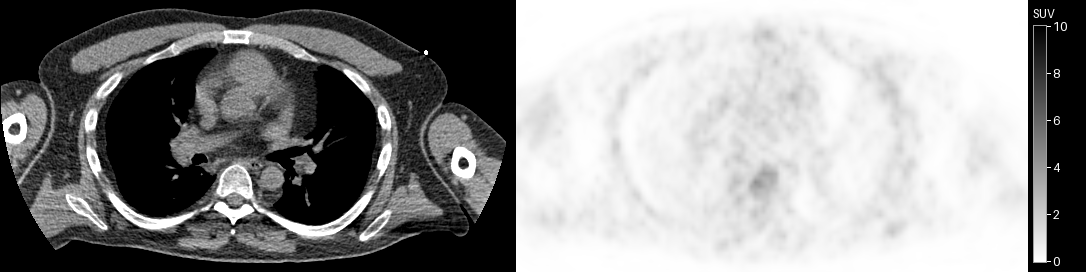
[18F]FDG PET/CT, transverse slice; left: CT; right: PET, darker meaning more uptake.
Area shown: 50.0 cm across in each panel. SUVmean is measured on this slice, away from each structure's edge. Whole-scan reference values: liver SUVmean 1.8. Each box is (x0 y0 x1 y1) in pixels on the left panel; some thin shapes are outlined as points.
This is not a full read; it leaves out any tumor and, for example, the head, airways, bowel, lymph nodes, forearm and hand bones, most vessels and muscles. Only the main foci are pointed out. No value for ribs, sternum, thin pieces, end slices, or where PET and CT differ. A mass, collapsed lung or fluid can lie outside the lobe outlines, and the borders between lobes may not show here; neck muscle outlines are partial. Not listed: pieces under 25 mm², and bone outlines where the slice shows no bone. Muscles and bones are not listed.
Thoracic level.
Outlined structures:
- Left lower lobe: (275 151 371 224); SUVmean 0.4, well below the liver
- Right lower lobe: (106 139 213 216); SUVmean 0.5, well below the liver
- Right middle lobe: (106 114 170 152)
- Left upper lobe: (308 67 374 163); SUVmean 0.4, well below the liver
- Right upper lobe: (107 50 213 144); SUVmean 0.4, well below the liver
- Myocardium: (264 82 293 112)
- Right atrium: (194 82 216 115); SUVmean 1.4, below the liver
- Right ventricle: (212 51 276 93); SUVmean 1.2, below the liver
- Aorta: (220 88 254 118) and (260 167 283 190); SUVmean 1.3, below the liver
- Pulmonary artery: (180 136 228 155) and (306 162 314 172); SUVmean 1.2, below the liver
Focal uptake in the chest, left of the midline, next to the spine and the aorta, at (246 167 257 190): peak SUV 3.6 in this picture. At the edge of a vertebra, degenerative change or muscle can take up FDG; infection, inflammation or a tumor can look the same.